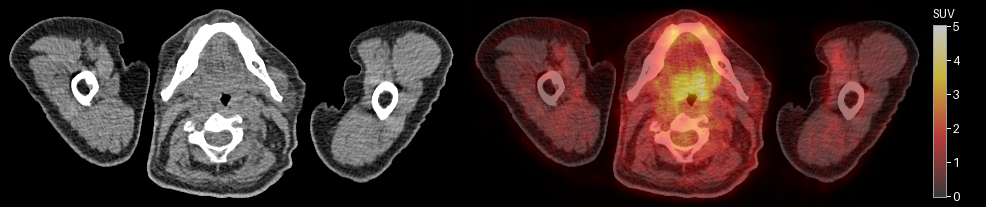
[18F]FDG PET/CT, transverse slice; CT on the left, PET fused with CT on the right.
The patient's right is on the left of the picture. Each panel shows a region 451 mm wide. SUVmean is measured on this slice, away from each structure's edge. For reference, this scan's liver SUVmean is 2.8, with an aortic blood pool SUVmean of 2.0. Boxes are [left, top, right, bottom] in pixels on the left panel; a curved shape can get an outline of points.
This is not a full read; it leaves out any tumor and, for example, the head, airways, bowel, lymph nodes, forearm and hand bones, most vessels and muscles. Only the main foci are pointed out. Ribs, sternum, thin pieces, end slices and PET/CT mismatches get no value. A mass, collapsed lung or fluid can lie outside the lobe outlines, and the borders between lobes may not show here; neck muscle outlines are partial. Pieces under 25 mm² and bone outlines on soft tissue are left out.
Level of the upper cervical spine.
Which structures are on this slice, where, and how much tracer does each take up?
Left humerus, [372, 81, 397, 120], SUVmean 0.8. Right humerus, [72, 71, 97, 105], SUVmean 0.8. Cervical vertebra [191, 115, 242, 161] and [185, 122, 193, 130]: SUVmean 2.0.
Focal uptake at the level of the upper neck, near the midline, in front of the spine, at [211, 74, 239, 98]: peak SUV 4.7 in this picture.